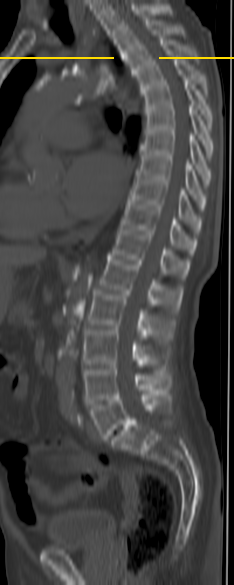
The yellow line on this side view shows where the following axial slice lies.
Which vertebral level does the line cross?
Level: T4.
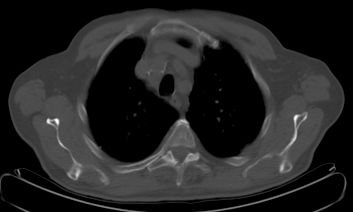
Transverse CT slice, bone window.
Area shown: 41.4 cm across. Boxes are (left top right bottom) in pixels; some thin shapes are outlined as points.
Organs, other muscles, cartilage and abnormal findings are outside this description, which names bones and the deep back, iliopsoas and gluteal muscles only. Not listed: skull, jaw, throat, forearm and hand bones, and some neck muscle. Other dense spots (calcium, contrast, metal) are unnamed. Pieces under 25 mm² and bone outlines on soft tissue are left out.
T4 vertebra at (167 122 194 147) and (172 157 197 184). Part of T5: (148 151 173 170) and (183 153 195 162) and (195 164 208 171). The left 2nd rib is at (252 66 269 94). Left 3rd rib: (261 115 270 136). The left 4th rib is at (226 157 245 165). Right 2nd rib at (98 28 130 67). Right 3rd rib: (78 104 85 122). Right 4th rib at (85 137 101 157). The right 5th rib is at outline 164,144 166,148 158,159 143,168 127,172 116,171 121,166 146,160 156,154. The sternum is at (150 19 201 40). Left scapula at outline 302,112 306,112 307,116 299,125 296,139 289,150 291,168 280,171 280,157 271,156 262,158 245,171 258,158 280,151 287,144 294,130 293,116. Right scapula at outline 48,118 59,120 59,138 72,156 82,163 93,164 99,168 108,178 107,183 94,170 83,169 76,179 67,174 72,163 71,156 58,142 56,129 47,123. Left deep back muscles: (184 167 211 183). The right deep back muscles are at (147 167 174 183).